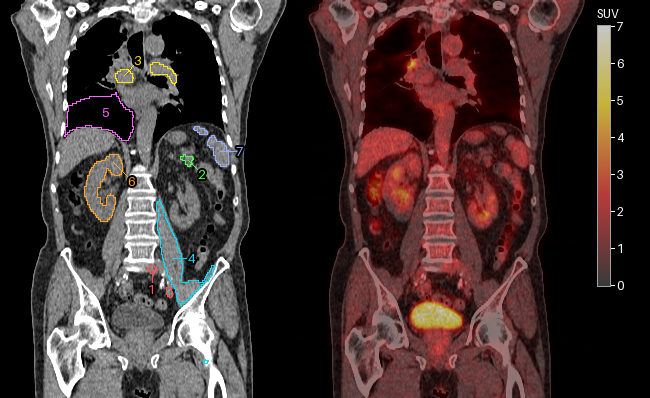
PET/CT with FDG, coronal view; left: CT; right: fused PET/CT.
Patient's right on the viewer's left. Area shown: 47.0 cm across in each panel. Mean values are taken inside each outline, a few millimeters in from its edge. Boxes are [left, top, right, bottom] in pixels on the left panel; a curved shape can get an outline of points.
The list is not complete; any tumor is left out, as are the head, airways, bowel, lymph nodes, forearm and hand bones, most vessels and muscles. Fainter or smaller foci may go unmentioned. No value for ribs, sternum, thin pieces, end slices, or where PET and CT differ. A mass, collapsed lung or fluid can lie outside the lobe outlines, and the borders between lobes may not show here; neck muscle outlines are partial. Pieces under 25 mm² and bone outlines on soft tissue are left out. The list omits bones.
The plane lies in the middle of the trunk.
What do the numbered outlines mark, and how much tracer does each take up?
1: left iliac vein
2: pancreas
3: pulmonary artery, SUVmean about 1.7, below the liver
4: left iliopsoas, SUVmean about 0.9
5: right lower lobe, SUVmean about 0.5, well below the liver
6: right kidney, SUVmean about 2.0, similar to the liver
7: spleen, SUVmean about 2.0, similar to the liver
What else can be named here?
Left adrenal gland: [167, 152, 175, 159]
Right adrenal gland: [113, 143, 118, 147]
Urinary bladder: [112, 304, 162, 329]; peak SUV 6.7 in this picture
Left kidney: [169, 180, 199, 228]; SUVmean about 2.3, similar to the liver
Liver: [58, 128, 114, 177]; SUVmean about 2.2
Left lower lobe: [153, 83, 223, 140]; SUVmean about 0.6, well below the liver
Right middle lobe: [67, 71, 114, 104]; SUVmean about 0.6, well below the liver
Left upper lobe: [152, 13, 219, 85]; SUVmean about 0.5, well below the liver
Right upper lobe: [68, 19, 119, 78]; SUVmean about 0.5, well below the liver
Stomach: [166, 131, 185, 144]; SUVmean about 1.7, below the liver
Left atrium: [124, 86, 151, 106]; SUVmean about 1.8, below the liver
Aorta: [136, 107, 156, 164] and [144, 36, 163, 53]; SUVmean about 1.8, below the liver
Left iliac artery: outline 158,259 163,263 163,267 165,268 165,273 170,282 170,286 168,286 166,282 166,276 162,275 160,270 156,266 156,261
Right iliac vein: [119, 267, 124, 279]
Portal and splenic vein: [180, 148, 189, 155]
Left gluteus medius: [220, 272, 235, 320]; SUVmean about 0.8
Right gluteus medius: [46, 259, 67, 331]; SUVmean about 1.0
Left gluteus minimus: [207, 280, 222, 326]; SUVmean about 0.8
Right gluteus minimus: outline 70,278 78,289 79,305 71,324 59,329 60,325 65,324 70,311 70,302 72,301 70,283 68,282; SUVmean about 1.0
Right iliopsoas: outline 120,195 124,197 124,211 122,214 123,234 118,264 104,283 100,296 96,296 82,281 78,270 82,268 88,270 96,278 102,278 105,275 103,246 105,245 105,238; SUVmean about 0.8
On PET there is increased uptake at [186, 212, 188, 215], in or next to the left kidney (peak SUV 4.2 in this picture).
Focal uptake in the chest, right of the midline, next to the right upper lobe, at [109, 60, 117, 68]: peak SUV 4.7 in this picture.